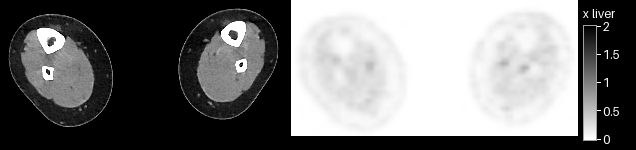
18F-FDG PET/CT, axial view; CT on the left, PET in inverted gray scale on the right.
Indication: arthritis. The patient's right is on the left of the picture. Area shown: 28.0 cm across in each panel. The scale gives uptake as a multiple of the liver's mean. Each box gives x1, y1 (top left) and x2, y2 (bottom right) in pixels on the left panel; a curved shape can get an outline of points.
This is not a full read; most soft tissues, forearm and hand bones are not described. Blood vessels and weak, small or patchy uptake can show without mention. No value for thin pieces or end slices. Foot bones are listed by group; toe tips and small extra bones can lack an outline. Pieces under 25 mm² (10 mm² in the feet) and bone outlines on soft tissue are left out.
Lower legs.
Outlined structures:
Left fibula: x1=236 y1=58 x2=248 y2=73
Right fibula: x1=41 y1=66 x2=52 y2=80
Left tibia: x1=221 y1=20 x2=246 y2=47; mean uptake 0.1 times the liver's
Right tibia: x1=37 y1=28 x2=65 y2=54; mean uptake 0.1 times the liver's